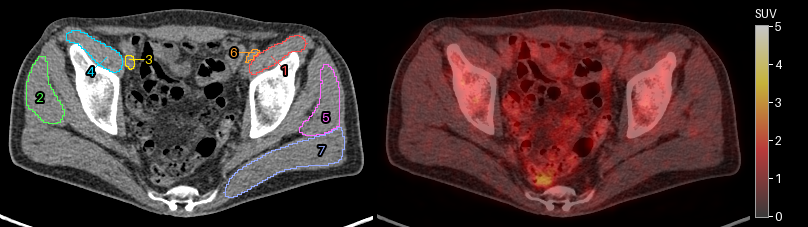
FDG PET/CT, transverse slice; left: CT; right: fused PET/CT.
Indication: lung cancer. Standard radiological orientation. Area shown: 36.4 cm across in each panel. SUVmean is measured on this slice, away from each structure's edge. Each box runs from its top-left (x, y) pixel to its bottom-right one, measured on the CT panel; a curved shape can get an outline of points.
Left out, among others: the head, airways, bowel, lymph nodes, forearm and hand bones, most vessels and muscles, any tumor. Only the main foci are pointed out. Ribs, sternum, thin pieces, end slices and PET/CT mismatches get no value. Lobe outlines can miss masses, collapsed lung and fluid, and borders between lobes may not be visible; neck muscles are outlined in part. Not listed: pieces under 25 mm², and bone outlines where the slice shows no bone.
Pelvic level.
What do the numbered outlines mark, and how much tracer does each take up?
1: left iliopsoas, SUVmean 0.8
2: right gluteus medius, SUVmean 0.6
3: right external iliac vein
4: right iliopsoas, SUVmean 0.8
5: left gluteus medius, SUVmean 0.6
6: left external iliac artery
7: left gluteus maximus, SUVmean 0.5
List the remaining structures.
Right external iliac artery: (118, 43) to (130, 54)
Left external iliac vein: (240, 63) to (248, 77)
Right gluteus maximus: outline (28, 109) (46, 126) (107, 153) (144, 189) (145, 197) (134, 196) (77, 166) (32, 157) (25, 148); SUVmean 0.6
Left gluteus minimus: outline (312, 60) (319, 63) (313, 99) (298, 122) (279, 131) (302, 88); SUVmean 0.7
Right gluteus minimus: outline (54, 47) (62, 56) (65, 72) (84, 110) (85, 119) (69, 108) (52, 82) (49, 56); SUVmean 0.7
Left ilium and acetabulum: (249, 52) to (298, 137); SUVmean 1.4
Right ilium: (69, 44) to (117, 134); SUVmean 1.5
Sacrum: (149, 186) to (214, 209); SUVmean 0.8